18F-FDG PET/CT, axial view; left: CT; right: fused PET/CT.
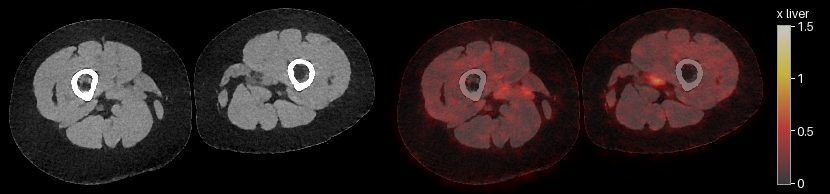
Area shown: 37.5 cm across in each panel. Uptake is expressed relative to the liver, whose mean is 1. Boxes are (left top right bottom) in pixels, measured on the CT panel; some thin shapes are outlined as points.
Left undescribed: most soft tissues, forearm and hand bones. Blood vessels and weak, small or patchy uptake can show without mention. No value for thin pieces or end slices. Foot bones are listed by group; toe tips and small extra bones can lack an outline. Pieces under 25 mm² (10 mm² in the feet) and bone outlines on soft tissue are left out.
Thigh level.
Anatomy and uptake:
Left femur: (288 58 315 89); mean uptake 0.1 times the liver's
Right femur: (70 67 98 100); mean uptake 0.1 times the liver's